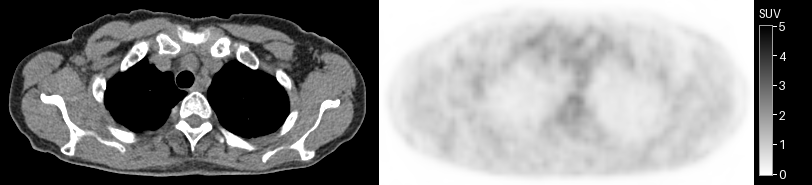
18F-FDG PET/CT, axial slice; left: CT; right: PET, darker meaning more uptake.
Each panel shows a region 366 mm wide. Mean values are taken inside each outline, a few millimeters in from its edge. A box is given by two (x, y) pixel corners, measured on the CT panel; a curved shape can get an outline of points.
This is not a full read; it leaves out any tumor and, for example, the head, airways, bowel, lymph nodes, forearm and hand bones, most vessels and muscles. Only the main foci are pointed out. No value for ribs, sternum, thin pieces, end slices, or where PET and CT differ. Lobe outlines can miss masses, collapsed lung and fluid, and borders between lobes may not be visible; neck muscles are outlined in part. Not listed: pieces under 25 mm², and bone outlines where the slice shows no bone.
The slice passes through the chest.
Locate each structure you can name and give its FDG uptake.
Left upper lobe, (207, 61)-(288, 137), SUVmean 0.5. Right upper lobe, (106, 59)-(185, 131), SUVmean 0.5. The left deep back muscles are at (198, 136)-(225, 158), SUVmean 0.9. Right deep back muscles (156, 133)-(188, 157): SUVmean 0.9. The left clavicle is at (208, 35)-(230, 56), SUVmean 1.5. Right clavicle (156, 32)-(181, 54): SUVmean 1.5. Left scapula: outline (326, 100) (338, 100) (339, 103) (325, 109) (317, 125) (307, 135) (304, 147) (313, 153) (311, 157) (303, 159) (296, 149) (281, 148) (266, 160) (263, 159) (266, 152) (284, 145) (290, 146) (306, 133) (316, 122) (321, 104). The right scapula is at outline (42, 94) (60, 96) (74, 124) (84, 131) (95, 131) (98, 137) (115, 142) (118, 147) (96, 140) (93, 134) (84, 134) (76, 141) (72, 154) (63, 152) (61, 149) (70, 138) (69, 130) (60, 109) (44, 102), SUVmean 1.0. Sternum: (173, 27)-(212, 44). Vertebra (181, 92)-(211, 117) and outline (181, 121) (185, 122) (190, 129) (198, 129) (203, 124) (206, 126) (209, 124) (211, 129) (195, 141) (192, 149) (192, 144) (186, 133) (176, 128) (176, 124): SUVmean 1.8. The right ribs are at (121, 42)-(146, 71) and (93, 79)-(105, 101) and (110, 129)-(135, 141). Left ribs at (236, 47)-(258, 69) and (276, 72)-(289, 89) and (281, 112)-(295, 134) and (222, 130)-(251, 148).